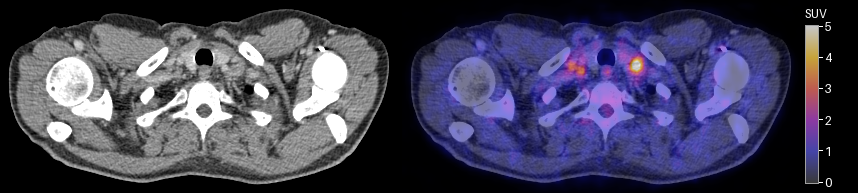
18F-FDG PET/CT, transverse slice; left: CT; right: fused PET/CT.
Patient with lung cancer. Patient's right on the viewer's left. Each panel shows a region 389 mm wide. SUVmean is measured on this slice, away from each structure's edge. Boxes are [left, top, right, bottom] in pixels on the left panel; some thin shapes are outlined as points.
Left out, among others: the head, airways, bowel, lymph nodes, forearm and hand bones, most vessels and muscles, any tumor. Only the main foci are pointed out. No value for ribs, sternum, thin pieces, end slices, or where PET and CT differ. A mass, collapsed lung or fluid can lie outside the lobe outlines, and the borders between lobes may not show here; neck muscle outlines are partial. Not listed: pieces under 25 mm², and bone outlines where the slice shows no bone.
The slice passes through the thoracic inlet.
| Structure | Location | Uptake |
|---|---|---|
| left thyroid lobe | [201, 43, 228, 65] | - |
| right thyroid lobe | [181, 43, 200, 72] | - |
| left deep back muscles | [208, 122, 240, 152] | SUVmean 0.8 |
| right deep back muscles | [167, 121, 198, 149] | SUVmean 0.9 |
| left clavicle | [238, 43, 263, 65] | SUVmean 0.6 |
| right clavicle | [137, 48, 168, 79] | SUVmean 0.6 |
| left humerus | [311, 50, 347, 91] | SUVmean 0.6 |
| right humerus | [46, 57, 93, 108] | SUVmean 0.4 |
| left scapula | [293, 85, 346, 142] | SUVmean 1.0 |
| right scapula | [68, 90, 111, 119] and [48, 122, 71, 141] | SUVmean 0.9 |
| vertebra | outline 200,84 210,84 218,92 221,111 231,115 212,123 202,137 199,127 187,117 171,117 185,108 192,87 | SUVmean 1.4 |
| right ribs | [141, 89, 153, 101] and outline 182,92 185,95 183,101 160,112 149,124 139,123 138,119 141,116 168,105 | - |
| left ribs | [254, 84, 267, 98] and [222, 93, 231, 102] and [251, 112, 269, 124] | - |
A focus of increased uptake lies in the lower neck, left of the midline, next to the left thyroid lobe, at [228, 58, 240, 72]; peak above SUV 5, the top of the scale. There is a focus of increased uptake in the lower neck, right of the midline (peak SUV 3.4 in this picture), at [176, 68, 181, 73].